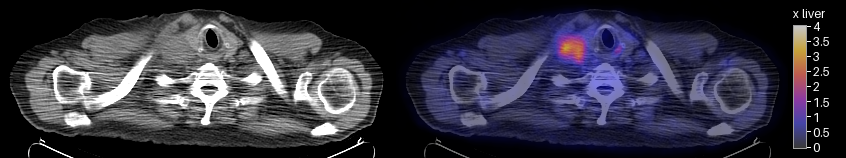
FDG PET/CT, transverse slice; left: CT; right: fused PET/CT.
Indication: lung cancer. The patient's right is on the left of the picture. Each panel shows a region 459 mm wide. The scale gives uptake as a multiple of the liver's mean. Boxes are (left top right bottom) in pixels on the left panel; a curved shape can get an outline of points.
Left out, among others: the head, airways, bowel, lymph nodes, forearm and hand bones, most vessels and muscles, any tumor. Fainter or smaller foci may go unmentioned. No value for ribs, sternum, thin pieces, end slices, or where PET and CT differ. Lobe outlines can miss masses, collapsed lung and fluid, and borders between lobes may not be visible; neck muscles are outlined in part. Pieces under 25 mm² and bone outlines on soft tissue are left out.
Level of the thoracic inlet.
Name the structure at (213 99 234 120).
Left deep back muscles, mean uptake 0.4 times the liver's.
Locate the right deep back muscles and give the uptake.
At (183 100 202 118); mean uptake 0.4 times the liver's.
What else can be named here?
Left ribs: (244 69 263 84) and (239 97 260 103)
Right clavicle: outline 145,59 136,80 125,94 102,106 94,104 86,107 88,97 97,97 114,90
Left clavicle: outline 254,43 268,58 282,85 283,93 277,92 259,63 252,48
Right thyroid lobe: (188 34 198 49)
Right humerus: (53 66 90 104); mean uptake 0.2 times the liver's
Right ribs: (156 74 174 85) and (156 93 181 103)
Left humerus: (317 68 355 113); mean uptake 0.1 times the liver's
Left scapula: (293 74 321 108) and (313 123 335 134)
Vertebrae (parts of three levels): (200 64 216 70) and (189 72 227 124) and (180 97 188 107) and (233 100 238 105)
Left thyroid lobe: (225 37 235 57)
Right scapula: (66 112 88 125) and (81 95 87 105)
There is a focus of increased uptake in the lower neck, right of the midline, next to the right thyroid lobe (peak uptake 3.2 times the liver's mean), at (162 36 189 62).